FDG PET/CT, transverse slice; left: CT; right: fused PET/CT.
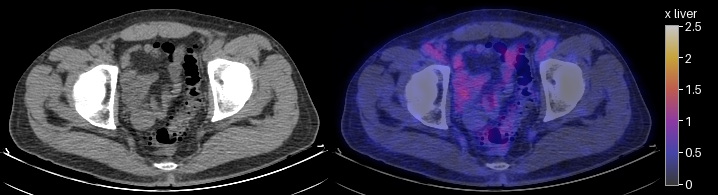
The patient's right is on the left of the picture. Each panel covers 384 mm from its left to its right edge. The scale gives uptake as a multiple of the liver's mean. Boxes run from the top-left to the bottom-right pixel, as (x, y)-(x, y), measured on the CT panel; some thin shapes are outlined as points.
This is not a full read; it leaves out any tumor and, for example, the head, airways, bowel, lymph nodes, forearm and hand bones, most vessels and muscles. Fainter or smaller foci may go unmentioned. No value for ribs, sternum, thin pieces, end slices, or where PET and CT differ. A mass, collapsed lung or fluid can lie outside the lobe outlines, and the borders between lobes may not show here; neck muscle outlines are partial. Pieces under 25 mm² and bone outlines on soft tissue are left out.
Pelvis.
The left external iliac or femoral artery is at (212, 39)-(223, 50). Right external iliac or femoral artery at (89, 45)-(100, 55). The left external iliac or femoral vein is at (203, 46)-(215, 61). Right external iliac or femoral vein: (100, 51)-(111, 62). Left gluteus maximus, (188, 120)-(293, 170), mean uptake 0.2 times the liver's. Right gluteus maximus (40, 131)-(149, 174): mean uptake 0.3 times the liver's. Left gluteus medius, (253, 70)-(294, 127), mean uptake 0.3 times the liver's. Right gluteus medius (25, 84)-(60, 131): mean uptake 0.3 times the liver's. Left gluteus minimus (243, 64)-(271, 116): mean uptake 0.3 times the liver's. Right gluteus minimus, (50, 88)-(80, 121), mean uptake 0.4 times the liver's. Left iliopsoas (218, 38)-(259, 58): mean uptake 0.3 times the liver's. Right iliopsoas, (61, 49)-(98, 67), mean uptake 0.4 times the liver's. The left ilium and acetabulum are at (208, 59)-(252, 120), mean uptake 0.2 times the liver's. Right ilium and acetabulum, (76, 65)-(116, 128), mean uptake 0.2 times the liver's. The coccyx or lowest sacrum is at (155, 163)-(176, 169). The right femur is at (72, 78)-(104, 107), mean uptake 0.2 times the liver's.